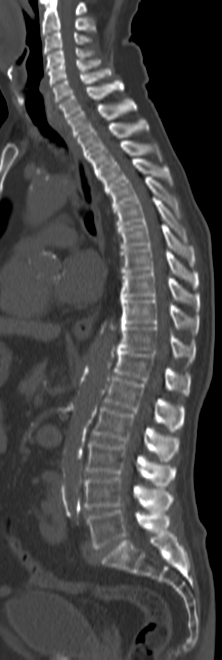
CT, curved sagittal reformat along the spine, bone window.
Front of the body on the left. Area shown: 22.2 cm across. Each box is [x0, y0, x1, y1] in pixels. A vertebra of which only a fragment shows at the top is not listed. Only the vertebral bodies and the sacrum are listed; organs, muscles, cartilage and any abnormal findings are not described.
Vertebral bodies, top to bottom:
- C2: [43, 0, 60, 35] (only partly shown)
- C3: [46, 34, 62, 47]
- C4: [47, 51, 64, 65]
- C5: [49, 67, 65, 80]
- C6: [54, 84, 70, 98]
- C7: [62, 99, 77, 113]
- T1: [70, 115, 88, 131]
- T2: [78, 132, 99, 150]
- T3: [89, 150, 110, 169]
- T4: [98, 166, 121, 185]
- T5: [110, 183, 135, 205]
- T6: [117, 203, 143, 224]
- T7: [121, 225, 149, 245]
- T8: [123, 249, 152, 272]
- T9: [122, 276, 154, 296]
- T10: [125, 300, 155, 323]
- T11: [122, 327, 155, 350]
- T12: [115, 351, 152, 380]
- L1: [109, 381, 143, 404]
- L2: [94, 411, 132, 437]
- L3: [88, 444, 123, 473]
- L4: [86, 480, 120, 506]
- L5: [88, 510, 124, 546]
- Sacrum and coccyx: [102, 534, 199, 650]